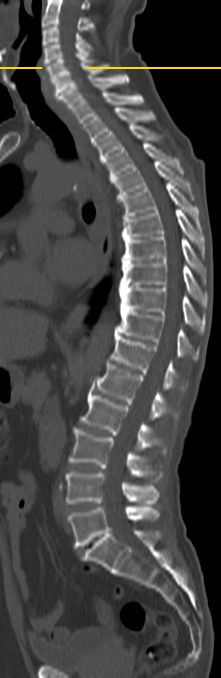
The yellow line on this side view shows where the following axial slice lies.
The slice is at C5.
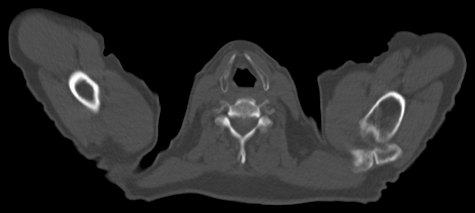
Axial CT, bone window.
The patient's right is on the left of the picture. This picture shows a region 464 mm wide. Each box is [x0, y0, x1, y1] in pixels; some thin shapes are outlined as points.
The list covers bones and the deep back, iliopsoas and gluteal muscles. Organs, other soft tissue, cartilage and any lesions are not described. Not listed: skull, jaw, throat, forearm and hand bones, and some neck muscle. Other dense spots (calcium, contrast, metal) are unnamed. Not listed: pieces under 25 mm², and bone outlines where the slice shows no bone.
| Structure | Location |
|---|---|
| C5 | [213, 99, 267, 117] and [267, 109, 273, 113] |
| part of C6 | outline 217,117 226,117 230,127 239,135 252,131 262,117 269,118 270,122 266,130 257,128 244,140 244,160 240,162 237,157 240,151 239,140 231,134 229,128 216,124 214,120 |
| left clavicle | [348, 148, 373, 171] |
| left humerus | [358, 90, 405, 145] |
| right humerus | [68, 70, 100, 113] |
| left scapula | [370, 141, 401, 164] |
| left paraspinal muscles (part) | [250, 149, 269, 168] |
| right paraspinal muscles (part) | [210, 146, 229, 165] |